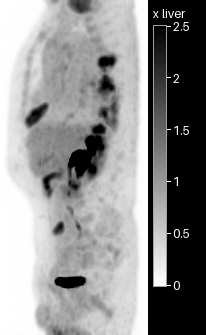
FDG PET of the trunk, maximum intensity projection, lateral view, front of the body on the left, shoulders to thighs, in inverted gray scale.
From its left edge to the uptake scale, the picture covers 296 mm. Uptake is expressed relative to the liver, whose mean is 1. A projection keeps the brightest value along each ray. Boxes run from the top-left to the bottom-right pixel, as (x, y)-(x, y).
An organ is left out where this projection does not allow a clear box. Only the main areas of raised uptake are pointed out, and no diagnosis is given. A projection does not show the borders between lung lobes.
Urinary bladder, (53, 274)-(87, 290), peak above 2.5 times the liver's mean, the top of the scale. Kidney region, (68, 129)-(111, 190), peak above 2.5 times the liver's mean, the top of the scale.
A focus of increased uptake lies at the level of the chest, at (97, 54)-(117, 68); peak above 2.5 times the liver's mean, the top of the scale. A focus of increased uptake lies at the level of the lower chest or upper abdomen, at (92, 124)-(105, 135); peak above 2.5 times the liver's mean, the top of the scale. A focus of increased uptake lies at the level of the chest, at (96, 73)-(116, 100); peak above 2.5 times the liver's mean, the top of the scale. Focal uptake at the level of the chest, at (26, 102)-(48, 128): peak above 2.5 times the liver's mean, the top of the scale. A focus of increased uptake lies at the level of the chest, at (97, 94)-(118, 118); peak above 2.5 times the liver's mean, the top of the scale. Focal uptake at the level of the pelvis, at (54, 222)-(63, 233): peak above 2.5 times the liver's mean, the top of the scale. At the edge of a vertebra, degenerative change or muscle can take up FDG; infection, inflammation or a tumor can look the same.
Further areas of uptake project over the abdomen or pelvis at (42, 173)-(56, 190); peak above 2.5 times the liver's mean, the top of the scale.